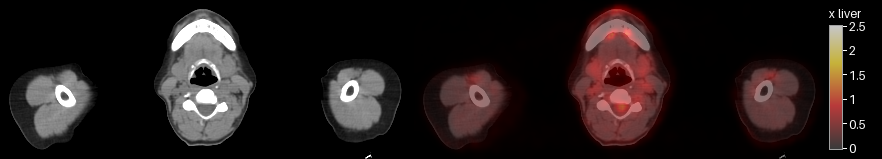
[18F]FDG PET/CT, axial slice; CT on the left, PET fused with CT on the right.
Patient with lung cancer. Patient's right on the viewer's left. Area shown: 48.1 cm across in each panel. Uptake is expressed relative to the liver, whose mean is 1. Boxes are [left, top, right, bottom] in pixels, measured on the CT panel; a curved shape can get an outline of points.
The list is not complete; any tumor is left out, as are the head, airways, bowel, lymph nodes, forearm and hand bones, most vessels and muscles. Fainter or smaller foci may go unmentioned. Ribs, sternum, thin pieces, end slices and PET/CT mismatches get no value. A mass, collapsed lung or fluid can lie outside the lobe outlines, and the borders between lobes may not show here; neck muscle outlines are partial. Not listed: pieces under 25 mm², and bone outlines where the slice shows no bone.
Level of the middle cervical spine.
Outlined structures:
- Left humerus: [341, 80, 358, 101]; mean uptake 0.2 times the liver's
- Right humerus: [56, 85, 74, 106]; mean uptake 0.3 times the liver's
- Cervical vertebrae (parts of two levels): [197, 89, 212, 101] and [205, 97, 215, 103] and [183, 100, 197, 111] and [202, 103, 226, 118]